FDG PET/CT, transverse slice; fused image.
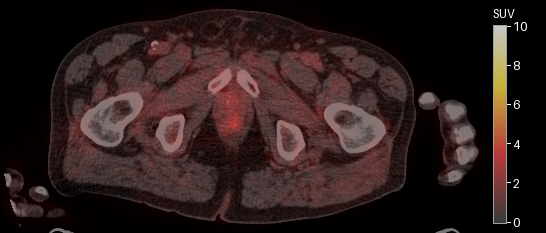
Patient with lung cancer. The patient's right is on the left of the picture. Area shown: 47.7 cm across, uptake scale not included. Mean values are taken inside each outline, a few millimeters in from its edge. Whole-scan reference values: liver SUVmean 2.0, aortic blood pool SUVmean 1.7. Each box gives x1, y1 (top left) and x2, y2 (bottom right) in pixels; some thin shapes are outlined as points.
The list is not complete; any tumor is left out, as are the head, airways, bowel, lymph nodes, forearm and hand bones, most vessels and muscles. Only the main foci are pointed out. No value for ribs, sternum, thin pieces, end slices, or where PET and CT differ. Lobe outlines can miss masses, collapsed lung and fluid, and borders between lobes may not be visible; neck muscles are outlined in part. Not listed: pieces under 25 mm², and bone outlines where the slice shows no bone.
The slice passes through the pelvis.
| Structure | Location | Uptake |
|---|---|---|
| left gluteus maximus | x1=246 y1=153 x2=387 y2=206 | mean SUV 0.8 |
| right gluteus maximus | x1=72 y1=146 x2=211 y2=200 | mean SUV 0.6 |
| left iliopsoas muscle | x1=326 y1=73 x2=350 y2=98 | mean SUV 1.1 |
| right iliopsoas muscle | x1=118 y1=59 x2=142 y2=86 | mean SUV 0.6 |
| left ischium | x1=277 y1=121 x2=303 y2=160 | mean SUV 0.9 |
| left pubis | x1=237 y1=69 x2=259 y2=98 | mean SUV 1.3 |
| right ischium | x1=157 y1=115 x2=183 y2=152 | mean SUV 1.1 |
| right pubis | x1=208 y1=69 x2=230 y2=94 | mean SUV 1.5 |
| left femur | x1=324 y1=102 x2=384 y2=152 | mean SUV 0.6 |
| right femur | x1=81 y1=92 x2=142 y2=146 | mean SUV 0.6 |